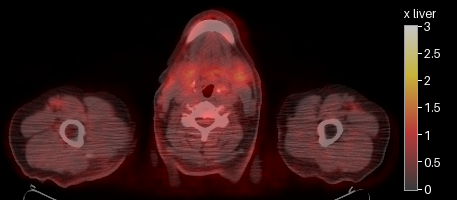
FDG PET/CT, transverse slice; PET fused with CT.
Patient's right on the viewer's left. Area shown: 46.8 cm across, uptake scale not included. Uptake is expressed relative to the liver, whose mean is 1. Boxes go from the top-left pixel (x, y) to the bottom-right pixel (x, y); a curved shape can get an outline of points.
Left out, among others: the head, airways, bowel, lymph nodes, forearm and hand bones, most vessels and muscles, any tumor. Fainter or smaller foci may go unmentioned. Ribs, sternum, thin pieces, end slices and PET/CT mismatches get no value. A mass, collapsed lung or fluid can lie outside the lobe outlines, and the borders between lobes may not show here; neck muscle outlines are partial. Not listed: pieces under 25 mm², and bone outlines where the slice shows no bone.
Level of the middle cervical spine.
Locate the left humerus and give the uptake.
At (318, 119) to (342, 145); mean uptake 0.2 times the liver's.
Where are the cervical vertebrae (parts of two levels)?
At (199, 102) to (209, 106) and (182, 105) to (229, 140).
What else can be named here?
Right humerus: (60, 119) to (84, 147); mean uptake 0.3 times the liver's